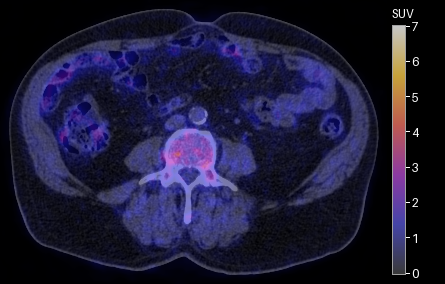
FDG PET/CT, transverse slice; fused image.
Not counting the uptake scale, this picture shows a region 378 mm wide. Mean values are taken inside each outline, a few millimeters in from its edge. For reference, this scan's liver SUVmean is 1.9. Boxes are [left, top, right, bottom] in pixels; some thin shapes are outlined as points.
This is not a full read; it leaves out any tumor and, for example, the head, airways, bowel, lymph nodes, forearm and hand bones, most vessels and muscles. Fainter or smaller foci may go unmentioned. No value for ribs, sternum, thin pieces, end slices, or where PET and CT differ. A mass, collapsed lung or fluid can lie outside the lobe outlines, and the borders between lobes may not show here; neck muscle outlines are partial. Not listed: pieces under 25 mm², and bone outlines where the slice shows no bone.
Abdominal level.
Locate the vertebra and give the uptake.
Outline 181,129 209,132 215,145 215,173 235,186 233,190 223,184 198,182 193,185 189,194 189,222 184,221 185,188 181,182 173,181 165,187 160,179 150,179 139,184 142,178 165,167 165,143; mean SUV 2.2.
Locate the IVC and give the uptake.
At [165, 114, 184, 128]; mean SUV 1.1, below the liver.
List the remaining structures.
Left paraspinal muscles: [195, 191, 246, 245]; mean SUV 0.9
Aorta: [188, 106, 206, 124]; mean SUV 1.2, below the liver
Right paraspinal muscles: [125, 188, 181, 244]; mean SUV 0.9
Right psoas muscle: [130, 137, 161, 170]; mean SUV 0.7
Left psoas muscle: [221, 142, 254, 177]; mean SUV 1.0